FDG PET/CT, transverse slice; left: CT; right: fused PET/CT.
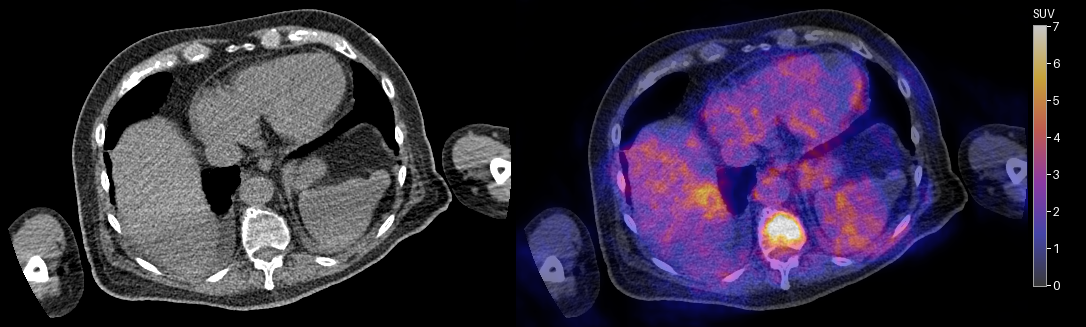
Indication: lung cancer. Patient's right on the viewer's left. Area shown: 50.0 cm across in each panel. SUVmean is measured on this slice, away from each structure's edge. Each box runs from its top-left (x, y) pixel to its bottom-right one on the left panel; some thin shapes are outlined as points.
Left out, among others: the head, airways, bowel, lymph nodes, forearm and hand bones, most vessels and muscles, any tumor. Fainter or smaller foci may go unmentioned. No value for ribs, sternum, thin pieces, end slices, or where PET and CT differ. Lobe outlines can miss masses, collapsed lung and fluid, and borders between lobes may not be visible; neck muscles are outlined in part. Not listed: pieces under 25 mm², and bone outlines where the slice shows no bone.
Lower chest and upper abdomen.
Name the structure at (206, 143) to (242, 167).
Inferior vena cava, SUVmean about 2.3.
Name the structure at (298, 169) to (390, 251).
Spleen, SUVmean about 2.8.
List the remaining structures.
Left deep back muscles: (275, 259) to (320, 285); SUVmean about 1.3
Myocardium: (269, 54) to (347, 139); SUVmean about 2.7
Left humerus: (490, 158) to (510, 183); SUVmean about 0.8
Aorta: (240, 175) to (273, 204); SUVmean about 2.5
Liver: (109, 115) to (216, 273); SUVmean about 2.6 away from the focus
Left ventricle: (292, 63) to (339, 121); SUVmean about 1.9
Right humerus: (24, 255) to (47, 282); SUVmean about 0.7
Left lower lobe: outline (386, 97) (393, 111) (397, 148) (389, 144) (386, 135) (374, 122) (363, 119) (310, 150) (298, 151) (330, 131) (355, 106); SUVmean about 0.3
Left ribs: (337, 42) to (354, 57) and (381, 78) to (393, 96) and (395, 126) to (402, 142) and (400, 166) to (405, 184) and (378, 214) to (394, 234) and (316, 259) to (337, 264)
Left upper lobe: (354, 63) to (385, 105); SUVmean about 0.2
Right middle lobe: (109, 72) to (170, 124); SUVmean about 0.1
Right ribs: (123, 72) to (142, 91) and (97, 123) to (103, 142) and (101, 171) to (108, 188) and (107, 214) to (119, 231) and (135, 257) to (159, 273) and (206, 269) to (227, 281)
Right atrium: (191, 91) to (251, 144); SUVmean about 2.7
Right ventricle: (226, 54) to (308, 122); SUVmean about 2.4
Right deep back muscles: (214, 268) to (263, 291); SUVmean about 1.4
Vertebra: (241, 208) to (290, 255) and (255, 259) to (282, 288); overlapped by the focus
Right lower lobe: (203, 166) to (239, 213) and (104, 123) to (125, 148) and (104, 154) to (110, 168); SUVmean about 1.2
Stomach: (289, 155) to (327, 188); SUVmean about 2.9
Focal uptake in the spine, at (246, 212) to (288, 249): peak over SUV 7, where the scale ends. Focal uptake in the liver, at (173, 184) to (206, 218): peak SUV 5.6 in this picture.